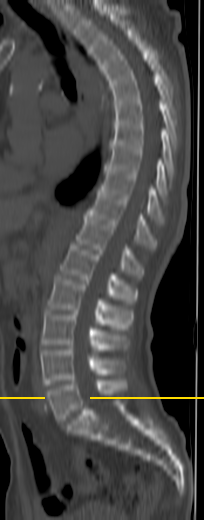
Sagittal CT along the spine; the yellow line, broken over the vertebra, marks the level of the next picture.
Level: L5.
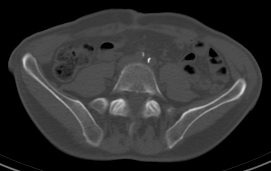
CT, axial slice, bone window.
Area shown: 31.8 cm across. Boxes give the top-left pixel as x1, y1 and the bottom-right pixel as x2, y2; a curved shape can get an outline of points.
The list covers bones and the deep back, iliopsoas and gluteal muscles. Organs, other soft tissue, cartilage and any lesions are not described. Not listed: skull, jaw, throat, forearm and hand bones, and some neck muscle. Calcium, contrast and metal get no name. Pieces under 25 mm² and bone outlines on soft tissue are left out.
Labeled structures:
L5 vertebra: x1=113 y1=64 x2=162 y2=97 and x1=142 y1=103 x2=155 y2=117 and x1=114 y1=103 x2=128 y2=115
Left ilium: outline 238,79 244,80 245,88 237,99 203,114 172,147 168,146 166,132 184,112 213,101
Right ilium: outline 26,53 35,59 40,73 54,88 79,101 86,108 102,132 98,145 87,142 75,116 26,72 22,63
Sacrum: x1=90 y1=98 x2=112 y2=112
Left deep back muscles: x1=136 y1=122 x2=163 y2=152
Right deep back muscles: x1=104 y1=118 x2=127 y2=150
Left gluteus medius: outline 229,103 232,104 231,108 219,119 198,132 192,134 188,132 203,116
Right gluteus medius: outline 26,77 63,106 76,120 79,128 73,129 53,115 27,86
Left psoas: x1=160 y1=65 x2=190 y2=100
Left iliacus: x1=190 y1=100 x2=207 y2=106
Right iliopsoas: x1=67 y1=63 x2=112 y2=95